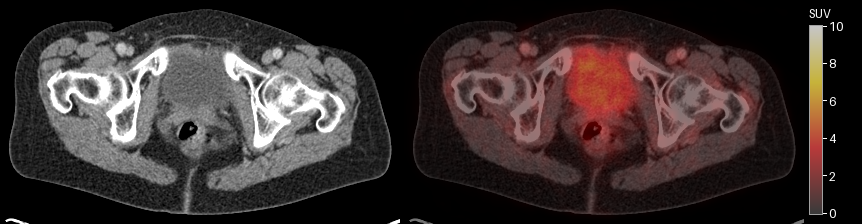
FDG PET/CT, transverse slice; left: CT; right: fused PET/CT.
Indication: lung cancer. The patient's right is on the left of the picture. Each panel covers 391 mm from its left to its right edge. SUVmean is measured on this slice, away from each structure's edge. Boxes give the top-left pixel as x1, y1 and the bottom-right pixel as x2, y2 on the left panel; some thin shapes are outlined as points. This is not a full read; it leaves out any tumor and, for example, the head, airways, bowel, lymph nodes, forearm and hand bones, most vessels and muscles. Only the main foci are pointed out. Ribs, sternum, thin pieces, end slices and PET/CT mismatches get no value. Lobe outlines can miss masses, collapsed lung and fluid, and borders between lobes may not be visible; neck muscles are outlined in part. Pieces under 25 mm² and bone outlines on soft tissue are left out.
The slice passes through the pelvis.
Anatomy and uptake:
Urinary bladder: x1=164 y1=49 x2=227 y2=105; peak SUV 5.0 in this picture
Left femoral artery: x1=272 y1=47 x2=282 y2=59
Right femoral artery: x1=117 y1=43 x2=125 y2=52
Left femoral vein: x1=262 y1=50 x2=273 y2=63
Right femoral vein: x1=125 y1=46 x2=133 y2=54
Left gluteus maximus: x1=211 y1=132 x2=347 y2=189; SUVmean 0.6
Right gluteus maximus: outline 55,113 87,121 117,149 165,167 171,172 170,182 158,183 115,171 78,156 58,135 52,123; SUVmean 0.6
Left iliopsoas: x1=282 y1=52 x2=308 y2=77; SUVmean 0.9
Right iliopsoas: x1=89 y1=47 x2=116 y2=66; SUVmean 0.9
Left acetabulum, superior pubic ramus and ischium: outline 226,50 254,69 268,73 257,90 257,99 263,106 267,104 290,120 277,130 267,145 254,145 251,87 244,77 232,79 225,71 222,53; SUVmean 1.2
Right acetabulum, superior pubic ramus and ischium: outline 158,47 173,50 170,62 159,74 146,74 141,78 134,135 127,142 114,142 112,123 106,113 123,98 131,97 134,89 129,70; SUVmean 1.2
Left femur: x1=264 y1=74 x2=345 y2=132; SUVmean 0.7
Right femur: x1=47 y1=71 x2=126 y2=112; SUVmean 0.7